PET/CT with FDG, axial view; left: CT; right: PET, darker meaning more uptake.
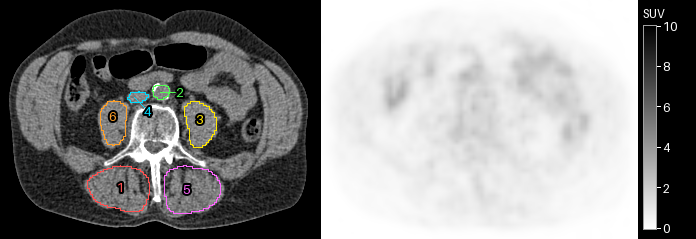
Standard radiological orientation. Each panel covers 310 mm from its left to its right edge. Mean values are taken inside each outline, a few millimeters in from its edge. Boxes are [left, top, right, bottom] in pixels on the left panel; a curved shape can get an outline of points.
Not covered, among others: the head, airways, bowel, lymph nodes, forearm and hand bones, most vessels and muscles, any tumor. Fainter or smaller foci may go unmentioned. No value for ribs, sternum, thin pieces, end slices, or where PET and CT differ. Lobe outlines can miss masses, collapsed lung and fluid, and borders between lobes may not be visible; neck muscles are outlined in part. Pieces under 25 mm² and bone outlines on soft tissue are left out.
Abdominal level.
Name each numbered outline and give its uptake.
1: right deep back muscles, SUVmean about 0.7
2: aorta
3: left psoas, SUVmean about 1.0
4: inferior vena cava
5: left deep back muscles, SUVmean about 0.8
6: right psoas, SUVmean about 1.0
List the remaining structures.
Vertebra: outline 147,106 171,109 177,120 180,147 193,158 203,161 200,165 193,164 186,157 172,157 171,162 167,162 161,156 159,201 153,199 152,168 148,159 137,160 126,154 111,164 105,164 127,147 133,118 137,111; SUVmean about 1.6